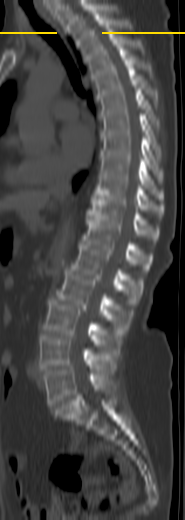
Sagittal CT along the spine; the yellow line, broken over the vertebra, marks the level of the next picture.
The line crosses the T2 vertebral body.
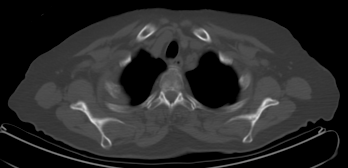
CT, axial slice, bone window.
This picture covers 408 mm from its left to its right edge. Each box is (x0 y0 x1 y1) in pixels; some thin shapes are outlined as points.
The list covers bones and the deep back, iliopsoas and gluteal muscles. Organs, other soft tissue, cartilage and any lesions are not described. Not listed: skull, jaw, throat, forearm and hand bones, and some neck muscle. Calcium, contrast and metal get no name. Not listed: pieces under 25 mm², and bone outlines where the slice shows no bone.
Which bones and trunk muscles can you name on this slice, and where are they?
| Structure | Location |
|---|---|
| T2 vertebra | (160 68 182 90) |
| part of T3 | outline 163,89 166,90 164,96 170,104 177,97 177,91 191,104 193,109 188,109 180,103 173,106 160,103 151,109 148,108 |
| left 1st rib | (219 53 231 64) |
| left 2nd rib | (239 75 249 88) |
| left 3rd rib | (181 91 201 107) and (226 101 244 111) |
| right 1st rib | (120 56 130 66) |
| right 2nd rib | (106 83 118 97) |
| right 3rd rib | (107 104 128 112) and (141 92 157 107) |
| left clavicle | (195 29 211 42) |
| right clavicle | (137 25 154 41) |
| left scapula | outline 265,97 274,98 278,102 262,111 252,129 251,140 244,141 250,130 250,123 242,118 227,121 254,111 |
| right scapula | outline 78,100 85,101 94,115 120,121 111,120 102,127 110,141 108,146 101,144 101,135 87,116 82,111 71,108 71,104 |
| left deep back muscles | (174 106 194 123) |
| right deep back muscles | (146 106 167 125) |